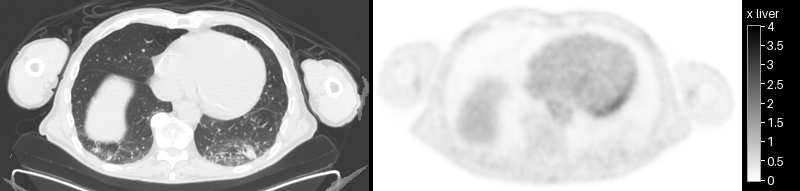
FDG PET/CT, transverse slice (lung window); left: CT; right: PET, darker meaning more uptake.
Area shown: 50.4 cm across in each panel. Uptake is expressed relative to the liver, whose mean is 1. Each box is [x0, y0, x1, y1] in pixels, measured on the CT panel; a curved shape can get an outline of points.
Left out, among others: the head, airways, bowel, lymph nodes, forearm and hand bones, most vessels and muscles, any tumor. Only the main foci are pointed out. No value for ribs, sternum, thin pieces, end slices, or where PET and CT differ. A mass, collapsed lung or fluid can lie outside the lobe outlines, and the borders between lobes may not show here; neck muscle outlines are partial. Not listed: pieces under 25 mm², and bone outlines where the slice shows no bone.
Level of the lung bases and upper abdomen.
Liver at [93, 89, 117, 134]. The lower lobe of the left lung is at [193, 110, 282, 166], about 0.3 x liver. Lower lobe of the right lung, [71, 72, 171, 164], about 0.3 x liver. The middle lobe of the right lung is at [79, 23, 188, 83], about 0.1 x liver. Upper lobe of the left lung outline 218,25 230,25 256,36 277,59 286,96 286,107 282,115 267,109 248,113 256,105 264,85 263,59 245,41 209,29: about 0.2 x liver. Heart muscle, outline 243,46 249,46 261,57 264,68 262,89 256,102 247,111 234,117 217,116 207,109 199,90 199,83 221,58, about 1.1 x liver. Right atrium [158, 55, 195, 90]: about 0.9 x liver. Left ventricle, [206, 53, 258, 109], about 1.0 x liver. Right ventricle [175, 33, 243, 81]: about 0.9 x liver. Aorta, [178, 104, 200, 123], about 0.9 x liver. IVC [154, 81, 180, 99]: about 0.9 x liver. The left paraspinal muscles are at [176, 162, 215, 176], about 0.4 x liver. Right paraspinal muscles [138, 160, 169, 175]: about 0.4 x liver. The left humerus is at [325, 77, 342, 96], about 0.2 x liver. Right humerus [26, 58, 44, 76]: about 0.2 x liver. Sternum: [172, 16, 197, 27]. The vertebrae (parts of two levels) are at [155, 119, 189, 147] and outline 160,153 172,158 181,154 186,154 188,156 176,161 172,168 167,159 157,158 158,154 and [170, 173, 173, 179], about 0.6 x liver. Right ribs at [100, 23, 115, 37] and [71, 62, 78, 77] and [65, 88, 69, 101] and [68, 113, 72, 125] and [72, 136, 80, 151] and [102, 164, 120, 169]. The left ribs are at [252, 31, 272, 47] and [283, 68, 289, 85] and [288, 97, 294, 112] and [281, 119, 287, 132] and [267, 142, 281, 158] and [233, 165, 251, 172].